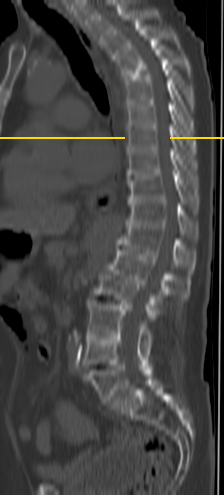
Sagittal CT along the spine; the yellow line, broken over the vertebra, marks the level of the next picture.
The line runs through the body of T8.
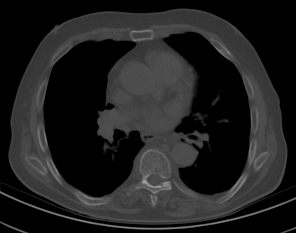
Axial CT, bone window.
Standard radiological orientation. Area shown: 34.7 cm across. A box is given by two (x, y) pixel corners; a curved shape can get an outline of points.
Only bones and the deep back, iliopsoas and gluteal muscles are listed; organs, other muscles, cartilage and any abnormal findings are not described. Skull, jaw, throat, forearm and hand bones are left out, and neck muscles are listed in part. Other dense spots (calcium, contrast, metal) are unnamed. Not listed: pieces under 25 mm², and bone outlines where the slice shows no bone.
| Structure | Location |
|---|---|
| part of T7 | (150, 193)-(156, 204) |
| T8 | (127, 150)-(170, 194) |
| left rib 4 | (215, 44)-(232, 59) |
| left rib 5 | (244, 78)-(252, 97) |
| left rib 6 | (251, 111)-(257, 132) |
| left rib 7 | (248, 143)-(255, 164) |
| left rib 8 | (220, 176)-(245, 202) |
| right rib 4 | (52, 47)-(68, 62) |
| right rib 5 | (37, 84)-(45, 107) |
| right rib 6 | (38, 128)-(46, 151) |
| right rib 7 | (48, 161)-(61, 184) |
| right rib 8 | (78, 193)-(110, 205) |
| sternum | (130, 30)-(153, 40) |
| left scapula | (254, 152)-(268, 169) |
| right scapula | (26, 156)-(46, 174) |
| left paraspinal muscles | (158, 192)-(193, 210) |
| right paraspinal muscles | (119, 191)-(148, 206) |